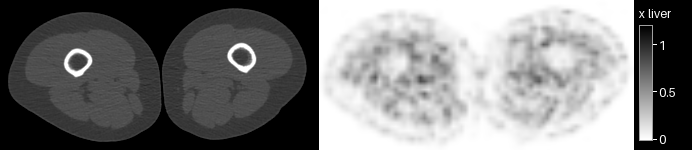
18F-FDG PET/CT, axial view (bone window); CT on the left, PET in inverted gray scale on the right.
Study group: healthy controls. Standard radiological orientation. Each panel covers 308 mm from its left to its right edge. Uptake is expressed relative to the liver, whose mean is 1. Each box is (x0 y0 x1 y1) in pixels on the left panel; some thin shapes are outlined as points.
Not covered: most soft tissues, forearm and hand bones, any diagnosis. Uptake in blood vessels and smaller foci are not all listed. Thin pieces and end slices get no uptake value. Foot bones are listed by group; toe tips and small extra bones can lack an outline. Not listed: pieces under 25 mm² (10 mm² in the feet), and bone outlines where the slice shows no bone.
Thighs.
[{"structure": "left femur", "location": "(227 42 256 73)", "uptake": "mean uptake 0.1 times the liver's"}, {"structure": "right femur", "location": "(63 47 92 77)", "uptake": "mean uptake 0.1 times the liver's"}]